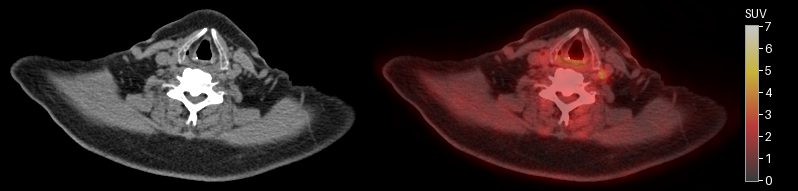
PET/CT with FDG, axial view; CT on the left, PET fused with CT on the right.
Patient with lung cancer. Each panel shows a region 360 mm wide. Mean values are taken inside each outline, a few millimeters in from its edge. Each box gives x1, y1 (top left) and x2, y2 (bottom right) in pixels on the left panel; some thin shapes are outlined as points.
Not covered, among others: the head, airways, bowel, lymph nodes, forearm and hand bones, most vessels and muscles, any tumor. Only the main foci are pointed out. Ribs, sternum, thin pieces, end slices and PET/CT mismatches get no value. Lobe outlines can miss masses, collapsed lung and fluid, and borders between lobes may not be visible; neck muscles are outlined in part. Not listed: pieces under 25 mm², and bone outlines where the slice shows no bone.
Level of the middle cervical spine.
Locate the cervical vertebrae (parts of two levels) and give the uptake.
At x1=186 y1=69 x2=202 y2=74 and x1=166 y1=70 x2=222 y2=125; SUVmean 2.0.
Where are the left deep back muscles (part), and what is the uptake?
At x1=200 y1=109 x2=224 y2=132; SUVmean 2.1.
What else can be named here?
Right deep back muscles (part): x1=154 y1=102 x2=181 y2=128; SUVmean 1.5